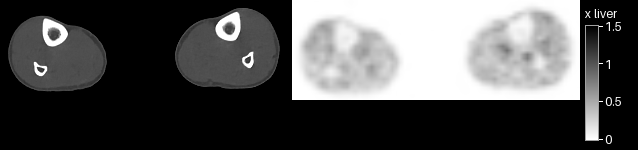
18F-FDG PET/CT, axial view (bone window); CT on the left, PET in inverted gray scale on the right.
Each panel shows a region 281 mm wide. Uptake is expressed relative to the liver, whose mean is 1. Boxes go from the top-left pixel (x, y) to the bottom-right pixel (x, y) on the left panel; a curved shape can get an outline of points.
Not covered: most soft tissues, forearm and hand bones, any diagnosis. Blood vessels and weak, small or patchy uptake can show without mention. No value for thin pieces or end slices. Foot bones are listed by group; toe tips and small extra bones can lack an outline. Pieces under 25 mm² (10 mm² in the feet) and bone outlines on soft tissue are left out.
Lower legs.
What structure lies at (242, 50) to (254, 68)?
Left fibula.
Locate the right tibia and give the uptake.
At (41, 18) to (68, 46); mean uptake 0.1 times the liver's.
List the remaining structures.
Right fibula: (34, 61) to (46, 75)
Left tibia: (215, 10) to (241, 41); mean uptake 0.1 times the liver's